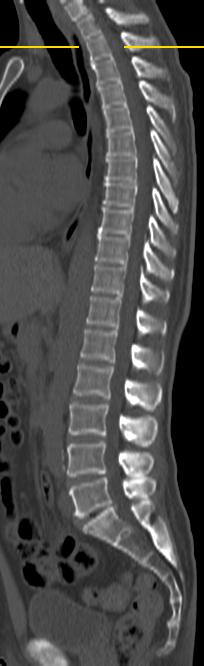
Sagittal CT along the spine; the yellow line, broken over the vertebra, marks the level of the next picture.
The line crosses the T2 vertebral body.
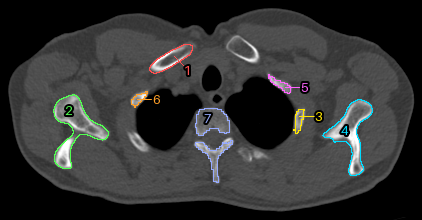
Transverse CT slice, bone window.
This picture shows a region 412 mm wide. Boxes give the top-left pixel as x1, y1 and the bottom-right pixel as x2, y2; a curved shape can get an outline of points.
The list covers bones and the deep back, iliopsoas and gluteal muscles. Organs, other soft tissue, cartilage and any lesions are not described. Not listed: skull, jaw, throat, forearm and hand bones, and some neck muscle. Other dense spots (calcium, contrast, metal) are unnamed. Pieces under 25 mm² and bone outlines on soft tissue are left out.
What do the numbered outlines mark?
1: right clavicle
2: right scapula
3: left 2nd rib
4: left scapula
5: left 1st rib
6: right 1st rib
7: T2 vertebra
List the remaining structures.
Part of T3: x1=238 y1=148 x2=250 y2=161
Left 3rd rib: x1=251 y1=150 x2=267 y2=158
Right 2nd rib: x1=128 y1=133 x2=149 y2=150
Left clavicle: x1=227 y1=36 x2=260 y2=63
Left deep back muscles: x1=221 y1=151 x2=252 y2=181
Right deep back muscles: x1=173 y1=150 x2=209 y2=178